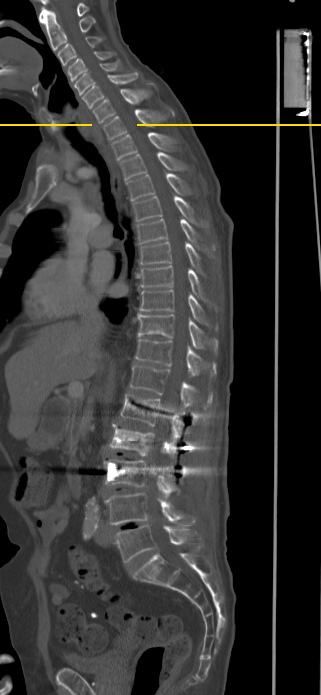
Sagittal CT along the spine; the yellow line, broken over the vertebra, marks the level of the next picture.
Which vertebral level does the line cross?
The line crosses the T1 vertebral body.
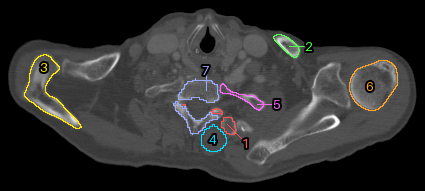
Axial CT, bone window.
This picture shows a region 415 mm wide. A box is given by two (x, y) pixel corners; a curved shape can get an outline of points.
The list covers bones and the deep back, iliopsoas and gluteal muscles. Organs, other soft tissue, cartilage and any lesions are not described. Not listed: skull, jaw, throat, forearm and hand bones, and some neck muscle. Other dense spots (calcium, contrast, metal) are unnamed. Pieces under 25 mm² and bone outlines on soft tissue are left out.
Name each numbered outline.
1: T2
2: left clavicle
3: right scapula
4: left paraspinal muscles
5: left rib 1
6: left humerus
7: T1
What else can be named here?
Left rib 2: (238, 121)-(249, 130)
Right rib 1: (147, 78)-(182, 96)
Right clavicle: (62, 50)-(120, 80)
Left scapula: outline (333, 60) (341, 62) (338, 76) (347, 87) (351, 106) (347, 109) (325, 102) (320, 110) (333, 111) (340, 120) (339, 124) (304, 136) (258, 164) (253, 150) (257, 135) (271, 139) (279, 136) (281, 131) (287, 131) (289, 128) (285, 125) (293, 120) (292, 117) (297, 119) (297, 113) (312, 102) (312, 86) (317, 73)
Right paraspinal muscles: (163, 117)-(186, 143)